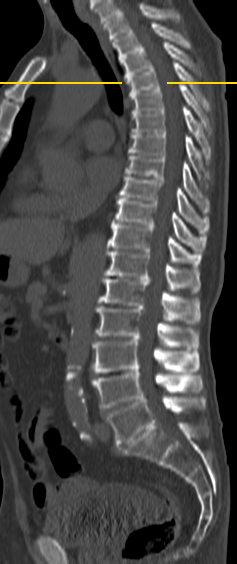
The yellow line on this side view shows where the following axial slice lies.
The slice is at T4.
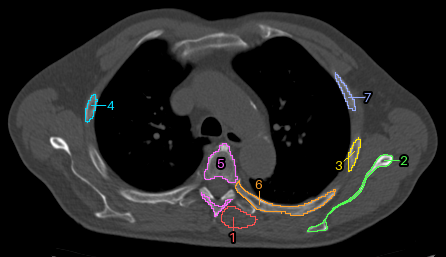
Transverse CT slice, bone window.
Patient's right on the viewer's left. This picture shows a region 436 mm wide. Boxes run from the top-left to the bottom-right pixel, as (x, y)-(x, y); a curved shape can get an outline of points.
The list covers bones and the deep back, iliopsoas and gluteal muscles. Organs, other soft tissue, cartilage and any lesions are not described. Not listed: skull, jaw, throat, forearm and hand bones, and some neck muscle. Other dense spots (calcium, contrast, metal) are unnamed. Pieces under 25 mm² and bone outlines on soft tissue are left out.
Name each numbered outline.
1: left deep back muscles
2: left scapula
3: left 4th rib
4: right 3rd rib
5: T4 vertebra
6: left 5th rib
7: left 3rd rib
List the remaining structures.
Part of T5: (238, 200)-(254, 213) and (221, 189)-(234, 199) and (199, 186)-(212, 198) and (179, 199)-(194, 205)
Left 2nd rib: (266, 28)-(290, 36)
Right 2nd rib: (134, 31)-(161, 47)
Right 4th rib: (90, 148)-(107, 178)
Right 5th rib: outline (199, 172) (197, 185) (174, 204) (167, 201) (133, 201) (121, 193) (125, 189) (145, 194) (170, 192) (195, 183)
Sternum: (188, 32)-(246, 53)
Right scapula: outline (52, 136) (60, 137) (67, 143) (75, 171) (105, 197) (114, 211) (129, 212) (133, 221) (119, 216) (99, 217) (95, 214) (104, 208) (101, 196) (74, 173) (70, 155) (51, 145)
Right deep back muscles: (176, 202)-(209, 225)